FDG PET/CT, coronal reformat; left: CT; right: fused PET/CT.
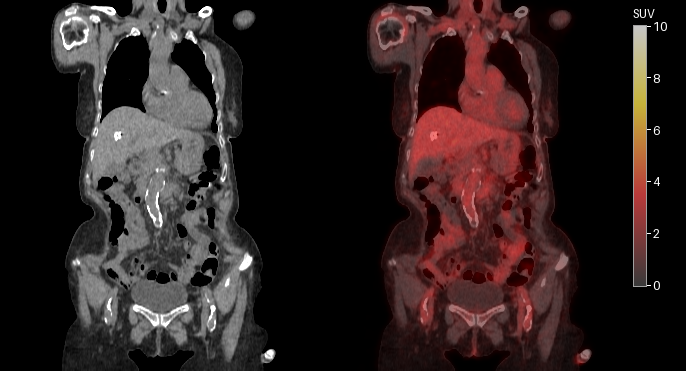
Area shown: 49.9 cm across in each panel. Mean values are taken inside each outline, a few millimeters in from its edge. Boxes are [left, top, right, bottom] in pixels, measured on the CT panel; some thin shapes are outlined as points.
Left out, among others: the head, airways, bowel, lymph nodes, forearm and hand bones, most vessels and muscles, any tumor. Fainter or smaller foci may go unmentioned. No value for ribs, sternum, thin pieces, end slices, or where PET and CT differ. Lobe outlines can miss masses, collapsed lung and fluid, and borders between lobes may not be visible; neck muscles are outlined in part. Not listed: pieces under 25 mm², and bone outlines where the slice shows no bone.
The plane lies in the front part of the trunk.
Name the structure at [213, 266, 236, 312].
Left iliopsoas, SUVmean 0.9.
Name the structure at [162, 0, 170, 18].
Left thyroid lobe.
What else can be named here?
Stomach: [180, 134, 203, 173]; SUVmean 2.4, below the liver
Liver: [93, 105, 193, 184]; SUVmean 3.1
Aorta: [149, 40, 170, 90] and [145, 167, 164, 226]; SUVmean 2.7, similar to the liver
Left ventricle: [187, 97, 207, 124]; SUVmean 2.3, below the liver
Right pubic bone: outline 135,304 136,306 142,306 143,308 156,313 158,324 154,326 145,315 134,310 133,306; SUVmean 1.7
Right external iliac or femoral artery: [104, 287, 116, 323]
Right ilium: [73, 260, 77, 265]
Left pubic bone: outline 185,304 187,310 176,314 166,326 160,324 160,315 168,313 171,309 184,306; SUVmean 1.5
Right lower lobe: [101, 113, 106, 119]
Urinary bladder: [132, 281, 186, 312]; peak SUV 1.7 in this picture
Right clavicle: [93, 7, 114, 15]
Left ribs: [185, 32, 196, 43] and [203, 53, 205, 59] and [211, 76, 213, 82] and [215, 95, 217, 101] and [216, 113, 219, 120] and [218, 123, 221, 131] and [219, 137, 223, 147] and [221, 165, 226, 180]
Right upper lobe: [104, 35, 149, 83]; SUVmean 0.5, well below the liver
Left clavicle: [199, 7, 210, 17] and [171, 32, 175, 39]
Gallbladder: [104, 162, 125, 175]; SUVmean 1.3, below the liver
Pancreas: [138, 155, 159, 182] and [176, 155, 185, 170]; SUVmean 1.9, below the liver
Right middle lobe: [102, 79, 144, 112]; SUVmean 0.6, well below the liver
Myocardium: [179, 90, 212, 127]; SUVmean 1.7, below the liver
Right scapula: [65, 7, 76, 17] and [90, 14, 98, 22]
Right atrium: [140, 81, 158, 113]; SUVmean 2.4, below the liver
Right thyroid lobe: [152, 0, 160, 17]
Left femoral vein: [201, 297, 208, 323]
Right ventricle: [155, 81, 189, 127]; SUVmean 2.6, below the liver
Pulmonary artery: [169, 65, 187, 82]; SUVmean 2.9, similar to the liver
Right iliopsoas: [85, 274, 108, 307]; SUVmean 0.9
Right humerus: [60, 16, 87, 50]; SUVmean 0.6
Right femoral vein: [112, 297, 117, 317]
Left external iliac or femoral artery: [203, 287, 215, 328]; SUVmean 2.6, below the liver
Left upper lobe: outline 183,40 192,42 203,55 203,64 210,76 213,96 215,97 213,100 215,115 204,91 192,82 185,70 171,57 174,47 and [212, 118, 217, 131]; SUVmean 0.5, well below the liver
Left ilium: [239, 253, 251, 270]
Left hip bone: [225, 280, 228, 286]
Right ribs: [127, 28, 139, 36] and [104, 67, 106, 73] and [99, 84, 101, 92] and [99, 102, 100, 108] and [97, 114, 100, 120] and [93, 128, 96, 136] and [90, 149, 92, 159]